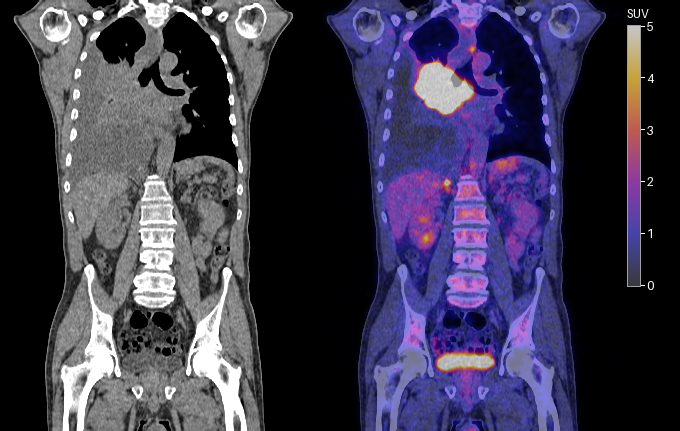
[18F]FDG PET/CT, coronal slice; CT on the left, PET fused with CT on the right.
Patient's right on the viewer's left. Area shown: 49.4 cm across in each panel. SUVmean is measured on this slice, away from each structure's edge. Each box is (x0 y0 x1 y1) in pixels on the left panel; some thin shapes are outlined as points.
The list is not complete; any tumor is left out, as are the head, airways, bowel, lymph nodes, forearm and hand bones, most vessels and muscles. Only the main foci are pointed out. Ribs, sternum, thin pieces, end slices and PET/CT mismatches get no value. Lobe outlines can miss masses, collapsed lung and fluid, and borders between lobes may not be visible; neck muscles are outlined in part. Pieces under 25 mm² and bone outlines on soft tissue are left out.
The plane lies in the middle of the trunk.
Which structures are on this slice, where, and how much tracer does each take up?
| Structure | Location | Uptake |
|---|---|---|
| left adrenal gland | (176 172 183 183) | - |
| right adrenal gland | (129 184 136 192) | - |
| urinary bladder | (122 354 180 370) | peak above SUV 5, the top of the scale |
| right kidney | (95 193 130 248) | SUVmean 2.2 |
| liver | (72 171 127 237) | SUVmean 1.7 |
| left lower lobe | (173 103 237 168) | SUVmean 0.4 |
| left upper lobe | (162 13 228 108) | SUVmean 0.4 |
| right upper lobe | (96 17 144 63) | SUVmean 0.6 |
| pancreas | (204 176 215 183) | - |
| spleen | outline 195,156 212,156 223,159 230,165 234,174 233,179 231,181 227,179 227,171 219,164 214,164 208,160 194,160 | - |
| stomach | (176 159 203 173) | SUVmean 2.4 |
| left atrium | (143 101 168 123) | SUVmean 1.3 |
| aorta | (156 133 175 173) and (159 52 177 70) | SUVmean 1.5 |
| pulmonary artery | (166 77 182 87) | SUVmean 1.2 |
| left gluteus medius | (227 279 248 357) | SUVmean 0.6 |
| right gluteus medius | (53 275 86 366) | SUVmean 0.6 |
| left gluteus minimus | (219 309 237 359) | SUVmean 0.7 |
| right gluteus minimus | outline 87,311 90,311 92,320 88,340 80,355 69,363 65,363 65,358 76,348 81,338 | SUVmean 0.7 |
| left iliopsoas | outline 175,208 179,214 191,258 193,259 199,301 201,302 214,290 221,289 217,303 201,319 195,319 192,316 192,311 180,289 180,275 176,267 175,232 178,221 173,215 | SUVmean 0.8 |
| right iliopsoas | outline 135,208 137,208 137,222 135,225 137,244 132,273 128,277 128,286 116,306 111,312 107,312 96,304 92,283 94,279 97,279 101,288 108,294 114,296 117,293 115,270 117,269 117,262 129,231 131,217 | SUVmean 0.8 |
| left ilium and acetabulum | outline 224,268 228,268 230,274 221,310 219,311 217,338 221,348 218,351 203,351 196,358 190,374 186,374 196,326 200,320 211,312 211,309 218,303 222,295 | SUVmean 1.3 |
| left inferior pubic (ischiopubic) ramus | (164 386 175 398) | - |
| right ilium and acetabulum | outline 87,264 92,264 93,268 91,289 95,303 103,313 107,313 111,317 111,344 116,354 119,376 115,374 114,369 111,368 104,355 85,351 91,338 93,323 93,309 88,293 87,275 84,271 | SUVmean 1.3 |
| right inferior pubic (ischiopubic) ramus | (131 386 142 398) | - |
| sacrum | (134 294 172 306) | SUVmean 1.7 |
| left clavicle | (202 6 211 14) | - |
| right clavicle | (93 11 102 20) | - |
| left femur | (192 349 246 430) | SUVmean 0.7 |
| right femur | (61 350 113 430) | SUVmean 0.6 |
| left humerus | (235 2 265 38) | SUVmean 0.7 |
| right humerus | (40 7 70 42) | SUVmean 0.5 |
| left scapula | (219 13 226 20) | - |
| right scapula | (78 15 86 25) and (61 39 67 44) | - |
| vertebrae (parts of 8 levels) | (138 0 168 18) and (167 0 171 1) and (147 19 163 27) and (147 174 157 177) and (141 182 170 200) and (139 204 175 224) and (139 229 174 246) and (140 249 172 269) and (133 272 174 291) | SUVmean 2.0 |
| right ribs | (118 0 135 16) and (90 32 99 40) and (81 52 85 59) and (75 69 80 78) and (73 90 78 98) and (71 109 76 119) and (70 129 75 140) and (65 154 70 164) and (65 182 69 190) and (68 212 72 220) | - |
| left ribs | (173 6 195 20) and (211 36 218 44) and (220 56 226 63) and (227 73 231 83) and (228 96 233 104) and (229 114 235 125) and (231 135 237 145) and (238 159 241 171) and (238 184 241 194) and (237 210 240 218) | - |
On PET there is increased uptake at (112 236 113 239), in or next to the right kidney (peak SUV 4.2 in this picture).
Increased uptake in the chest, right of the midline covers (101 60 161 115) (peak above SUV 5, the top of the scale). A focus of increased uptake lies in the chest, near the midline, at (155 47 161 51); peak SUV 4.1 in this picture.
Further areas of uptake in the abdomen or pelvis: (131 180 136 185); peak above SUV 5, the top of the scale.